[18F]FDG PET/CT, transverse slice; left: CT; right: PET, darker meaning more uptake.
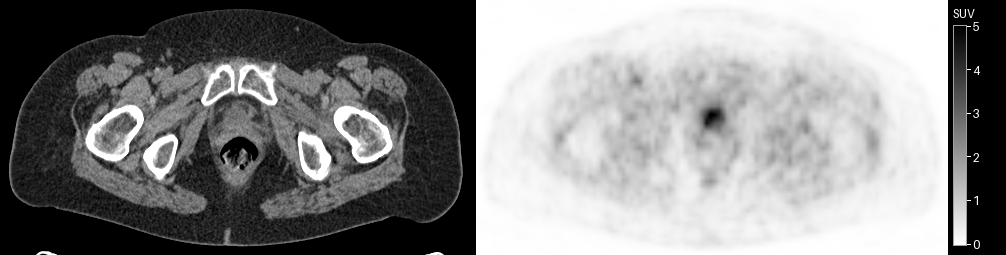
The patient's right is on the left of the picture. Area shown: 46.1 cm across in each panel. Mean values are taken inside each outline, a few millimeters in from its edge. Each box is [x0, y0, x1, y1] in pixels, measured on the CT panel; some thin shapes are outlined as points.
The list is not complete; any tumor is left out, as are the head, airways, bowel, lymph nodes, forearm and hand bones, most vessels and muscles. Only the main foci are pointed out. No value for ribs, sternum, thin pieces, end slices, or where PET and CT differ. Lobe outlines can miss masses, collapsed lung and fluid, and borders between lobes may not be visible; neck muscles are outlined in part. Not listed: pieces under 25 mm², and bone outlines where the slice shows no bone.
Pelvis.
Outlined structures:
- Urinary bladder: [228, 105, 244, 114]
- Left gluteus maximus: outline 390,159 395,159 401,167 395,180 334,208 280,218 268,217 265,211 265,204 282,193 318,187 344,176 369,172; SUVmean 0.7
- Right gluteus maximus: outline 79,158 92,159 111,172 128,178 178,188 197,196 203,204 197,211 179,212 128,200 84,177 76,167; SUVmean 0.8
- Left iliopsoas: [330, 78, 358, 101]; SUVmean 1.3
- Right iliopsoas: [122, 76, 149, 100]; SUVmean 1.1
- Left pubic bone: [238, 65, 277, 104]; SUVmean 1.5
- Left ischium: [298, 132, 331, 180]; SUVmean 1.4
- Right ischium: [144, 135, 177, 178]; SUVmean 1.4
- Right pubic bone: [201, 64, 234, 106]; SUVmean 1.4
- Left femur: [333, 105, 392, 162]; SUVmean 0.7
- Right femur: [86, 105, 143, 160]; SUVmean 0.6